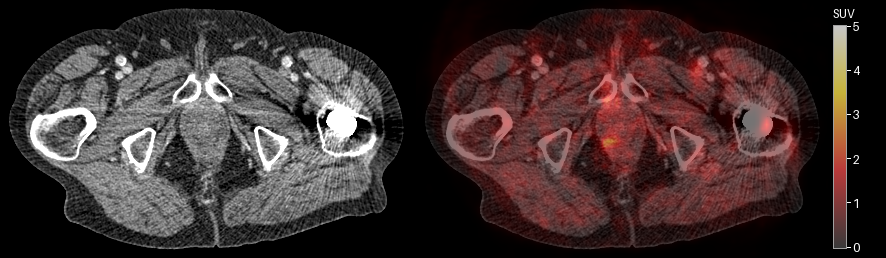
PET/CT with FDG, axial view; left: CT; right: fused PET/CT.
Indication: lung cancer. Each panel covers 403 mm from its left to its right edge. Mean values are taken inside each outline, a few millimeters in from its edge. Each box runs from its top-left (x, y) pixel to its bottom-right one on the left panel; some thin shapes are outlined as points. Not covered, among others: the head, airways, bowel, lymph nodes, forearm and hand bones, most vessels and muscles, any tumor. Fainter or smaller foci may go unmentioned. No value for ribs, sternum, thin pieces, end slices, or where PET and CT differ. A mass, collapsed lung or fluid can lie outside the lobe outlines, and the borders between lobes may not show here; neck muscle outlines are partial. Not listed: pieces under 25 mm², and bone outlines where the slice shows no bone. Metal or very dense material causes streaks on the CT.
The slice passes through the pelvis.
| Structure | Location | Uptake |
|---|---|---|
| left gluteus maximus | (226, 166) to (365, 222) | mean SUV 0.6 |
| right gluteus maximus | (69, 163) to (187, 233) | mean SUV 0.7 |
| left iliopsoas muscle | (310, 86) to (322, 99) | - |
| right iliopsoas muscle | (83, 77) to (105, 107) | mean SUV 0.5 |
| left ischium | (254, 126) to (287, 170) | mean SUV 0.5 |
| left pubis | (205, 73) to (232, 104) | mean SUV 0.8 |
| right ischium | (122, 128) to (155, 172) | mean SUV 0.5 |
| right pubis | (173, 74) to (201, 105) | mean SUV 1.4 |
| coccyx or lowest sacrum | (203, 199) to (210, 202) | - |
| left femur | (318, 105) to (375, 157) | mean SUV 0.4 |
| right femur | (30, 107) to (96, 160) | mean SUV 0.7 |